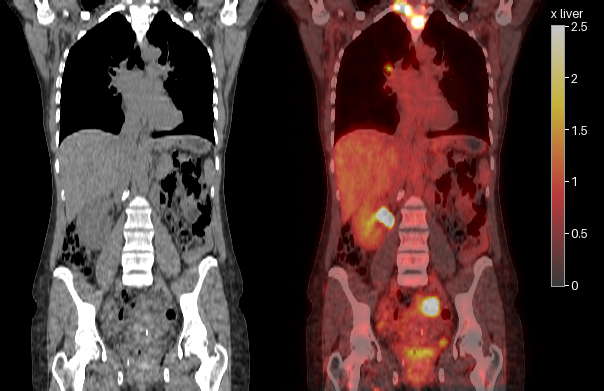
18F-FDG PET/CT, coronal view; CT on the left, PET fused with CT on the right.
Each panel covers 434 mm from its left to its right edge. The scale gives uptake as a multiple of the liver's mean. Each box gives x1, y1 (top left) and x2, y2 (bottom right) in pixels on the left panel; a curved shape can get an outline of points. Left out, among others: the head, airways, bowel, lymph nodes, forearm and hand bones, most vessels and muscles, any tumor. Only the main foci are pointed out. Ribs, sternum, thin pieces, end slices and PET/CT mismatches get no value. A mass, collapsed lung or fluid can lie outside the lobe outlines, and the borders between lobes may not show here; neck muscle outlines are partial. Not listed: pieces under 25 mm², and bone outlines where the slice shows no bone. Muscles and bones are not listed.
The plane lies in the middle of the trunk.
The right kidney is at x1=77 y1=200 x2=104 y2=249, about 1.2 x liver. Liver x1=60 y1=131 x2=137 y2=221 and x1=159 y1=138 x2=177 y2=149: mean uptake on this slice 1.0 times the whole liver's mean. The lower lobe of the left lung is at outline 211,106 211,112 213,113 211,130 213,131 214,143 213,140 201,137 200,134 161,134 160,137 153,137 155,131 157,135 158,131 174,131 179,125 190,122 196,116 200,116 204,109 210,109, about 0.2 x liver. The lower lobe of the right lung is at x1=60 y1=94 x2=123 y2=143, about 0.3 x liver. Middle lobe of the right lung, x1=62 y1=81 x2=120 y2=105, about 0.2 x liver. The upper lobe of the left lung is at x1=148 y1=13 x2=213 y2=121, about 0.2 x liver. Upper lobe of the right lung, x1=62 y1=13 x2=134 y2=87, about 0.2 x liver. The pancreas is at x1=157 y1=160 x2=171 y2=177, about 0.6 x liver. Spleen, x1=204 y1=160 x2=214 y2=184, about 0.6 x liver. Stomach with its contents x1=172 y1=135 x2=208 y2=152 and x1=155 y1=144 x2=161 y2=149: about 0.4 x liver. Heart muscle: outline 164,100 169,100 170,103 180,109 183,121 173,130 154,130 153,127 150,127 149,122 154,122 155,125 172,125 176,121 177,116 166,105. Left atrium, x1=124 y1=78 x2=162 y2=118, about 0.7 x liver. Right atrium at x1=125 y1=113 x2=137 y2=124. Left ventricle, x1=152 y1=103 x2=176 y2=124, about 0.6 x liver. Aorta x1=135 y1=153 x2=150 y2=193 and x1=144 y1=47 x2=160 y2=58: about 0.8 x liver. Left iliac vein at x1=155 y1=275 x2=170 y2=299. IVC x1=120 y1=119 x2=140 y2=149 and x1=116 y1=160 x2=133 y2=193: about 0.8 x liver. The pulmonary artery is at x1=116 y1=72 x2=140 y2=80 and x1=147 y1=66 x2=160 y2=74.
There is a focus of increased uptake at the edge of the spine (peak above the display maximum of 2.5 x liver), at x1=137 y1=16 x2=149 y2=27. There is a focus of increased uptake in the lower neck, right of the midline, next to the spine and a right rib (peak above the display maximum of 2.5 x liver), at x1=119 y1=0 x2=135 y2=15. There is a focus of increased uptake in the chest, right of the midline, next to the upper lobe of the right lung (up to 1.8 x liver), at x1=111 y1=66 x2=115 y2=71. Uptake next to a vertebra can come from degenerative change or muscle, though infection, inflammation or a tumor can look alike.
Further areas of uptake in the abdomen or pelvis: x1=147 y1=297 x2=162 y2=315 and x1=101 y1=210 x2=118 y2=227; highest among them: peak above the display maximum of 2.5 x liver.